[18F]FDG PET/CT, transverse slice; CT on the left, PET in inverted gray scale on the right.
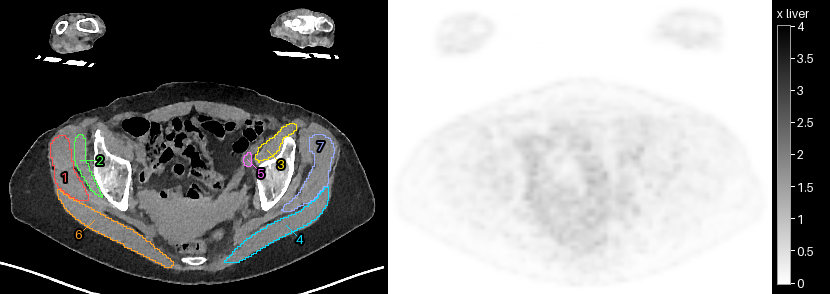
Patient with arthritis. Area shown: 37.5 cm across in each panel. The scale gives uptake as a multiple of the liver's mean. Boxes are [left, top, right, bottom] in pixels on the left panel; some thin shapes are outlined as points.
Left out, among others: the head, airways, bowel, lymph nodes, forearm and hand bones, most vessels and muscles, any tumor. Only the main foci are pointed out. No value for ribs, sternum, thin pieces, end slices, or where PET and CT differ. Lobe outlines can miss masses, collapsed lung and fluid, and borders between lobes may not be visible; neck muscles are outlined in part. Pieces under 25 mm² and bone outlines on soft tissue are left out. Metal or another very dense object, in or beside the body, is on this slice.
Pelvis.
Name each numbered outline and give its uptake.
1: right gluteus medius, about 0.2 x liver
2: right gluteus minimus, about 0.3 x liver
3: left iliopsoas muscle, about 0.3 x liver
4: left gluteus maximus, about 0.2 x liver
5: left external iliac vein
6: right gluteus maximus, about 0.2 x liver
7: left gluteus medius, about 0.2 x liver
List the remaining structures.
Left external iliac or femoral artery: [249, 143, 259, 153]
Right external iliac or femoral artery: [127, 141, 136, 148]
Right external iliac or femoral vein: [135, 147, 143, 162]
Left gluteus minimus: outline 303,135 308,138 310,154 307,171 296,193 287,202 281,203 297,171 300,160 298,143; about 0.2 x liver
Right iliopsoas muscle: [92, 123, 131, 159]; about 0.3 x liver
Left iliac bone and acetabulum: [256, 137, 295, 210]; about 0.3 x liver
Right iliac bone and acetabulum: [93, 130, 131, 210]; about 0.4 x liver
Coccyx or lowest sacrum: [182, 257, 204, 264]